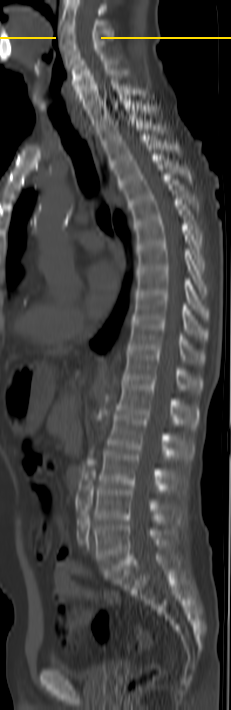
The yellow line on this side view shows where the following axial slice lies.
Level: C3.
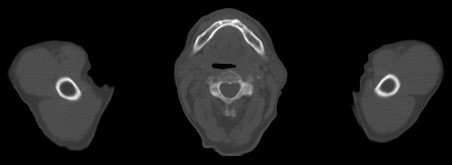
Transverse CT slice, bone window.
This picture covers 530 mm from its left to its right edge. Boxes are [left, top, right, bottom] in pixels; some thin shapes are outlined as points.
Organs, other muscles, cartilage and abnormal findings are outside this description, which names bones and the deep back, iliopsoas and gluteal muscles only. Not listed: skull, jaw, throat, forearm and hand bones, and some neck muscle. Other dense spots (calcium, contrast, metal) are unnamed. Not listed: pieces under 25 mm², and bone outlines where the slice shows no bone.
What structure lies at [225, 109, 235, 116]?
Part of C2.
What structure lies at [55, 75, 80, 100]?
Right humerus.
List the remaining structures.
C3: [206, 70, 252, 103]
Left humerus: [375, 72, 400, 97]